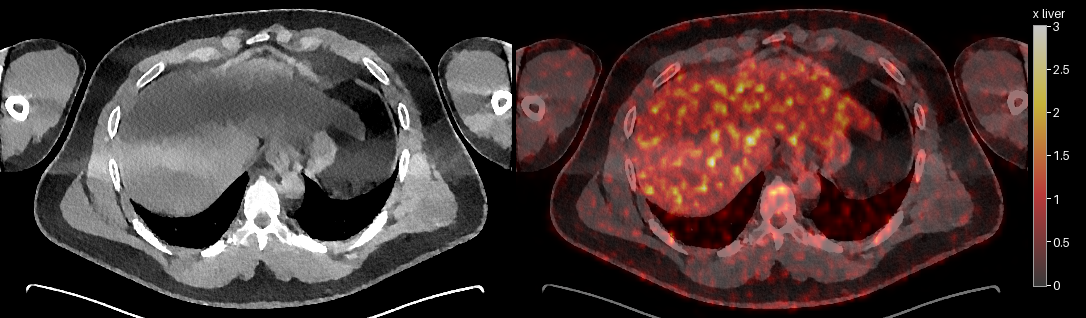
18F-FDG PET/CT, axial view; left: CT; right: fused PET/CT.
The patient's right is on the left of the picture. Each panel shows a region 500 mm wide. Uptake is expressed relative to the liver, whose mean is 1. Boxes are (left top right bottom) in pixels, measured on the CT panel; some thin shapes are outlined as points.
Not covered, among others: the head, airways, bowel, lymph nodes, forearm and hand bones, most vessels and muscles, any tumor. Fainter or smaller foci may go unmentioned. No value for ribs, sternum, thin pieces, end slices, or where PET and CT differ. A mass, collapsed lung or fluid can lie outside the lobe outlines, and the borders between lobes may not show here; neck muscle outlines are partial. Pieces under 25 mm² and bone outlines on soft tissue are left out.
Level of the lung bases and upper abdomen.
Outlined structures:
- Liver: (118 57 311 216) and (332 106 340 113); here 1.1 times the whole liver's mean
- Lower lobe of the left lung: (295 171 397 240); about 0.3 x liver
- Lower lobe of the right lung: outline 245,172 248,181 237,211 225,231 206,247 170,244 153,233 133,207 163,218 192,217 214,205; about 0.3 x liver
- Stomach with its contents: (308 129 338 173); about 0.7 x liver
- Aorta: (281 174 304 197); about 0.5 x liver
- IVC: (233 152 248 165)
- Left paraspinal muscles: (266 237 327 276); about 0.3 x liver
- Right paraspinal muscles: (181 238 257 283); about 0.3 x liver
- Left humerus: (491 89 511 113); about 0.4 x liver
- Right humerus: (4 94 28 119); about 0.3 x liver
- Sternum: (249 33 267 42)
- Vertebrae (parts of two levels): (232 180 292 245) and (259 237 266 250); about 0.9 x liver
- Right ribs: (137 63 163 86) and (109 106 119 137) and (109 160 119 189) and (132 220 170 253) and (201 233 232 256)
- Left ribs: (363 58 387 83) and (398 103 408 128) and (400 149 408 180) and outline 383,212 387,212 387,217 376,233 359,245 352,246 and outline 286,224 297,235 311,238 327,247 327,251 312,251 296,244 290,230 284,225